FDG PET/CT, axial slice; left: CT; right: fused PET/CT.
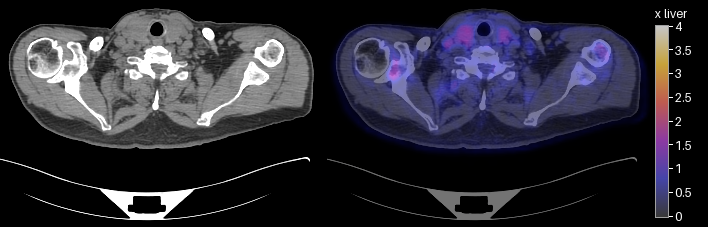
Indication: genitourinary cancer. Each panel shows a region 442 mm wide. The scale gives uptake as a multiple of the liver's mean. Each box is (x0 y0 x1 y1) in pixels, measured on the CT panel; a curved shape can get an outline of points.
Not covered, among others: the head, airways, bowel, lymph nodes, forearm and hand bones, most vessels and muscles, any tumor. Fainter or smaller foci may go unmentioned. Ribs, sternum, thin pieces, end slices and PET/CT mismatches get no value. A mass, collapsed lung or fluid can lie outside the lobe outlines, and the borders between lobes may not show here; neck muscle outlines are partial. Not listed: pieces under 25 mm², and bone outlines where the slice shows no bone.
Lower neck.
| Structure | Location | Uptake |
|---|---|---|
| left thyroid lobe | (165 30 175 42) | - |
| right thyroid lobe | (139 32 148 43) | - |
| left deep back muscles (part) | (162 79 181 105) | mean uptake 0.5 times the liver's |
| right deep back muscles (part) | (132 78 152 105) | mean uptake 0.5 times the liver's |
| left clavicle | (202 28 213 40) | - |
| right clavicle | (89 36 102 51) | mean uptake 0.3 times the liver's |
| left humerus | (254 39 283 68) | mean uptake 0.8 times the liver's |
| right humerus | (27 38 62 78) | mean uptake 0.2 times the liver's |
| left scapula | outline 251,61 264,69 268,75 267,79 258,85 247,85 237,99 232,104 221,107 207,125 199,124 198,120 203,112 234,98 239,90 243,72 | mean uptake 0.6 times the liver's |
| right scapula | outline 69,42 79,44 85,56 86,69 79,77 80,95 90,108 103,117 108,129 103,129 84,106 65,90 62,81 53,83 47,81 60,69 64,60 70,60 73,57 72,51 67,46 | mean uptake 0.8 times the liver's |
| vertebrae (parts of three levels) | (149 46 166 52) and (127 54 186 78) and (130 69 141 79) and (175 71 187 79) and (152 91 158 109) | mean uptake 0.6 times the liver's |
There is a focus of increased uptake in the lower neck, right of the midline, next to the right thyroid lobe (peak uptake 1.5 times the liver's mean), at (134 27 143 42).